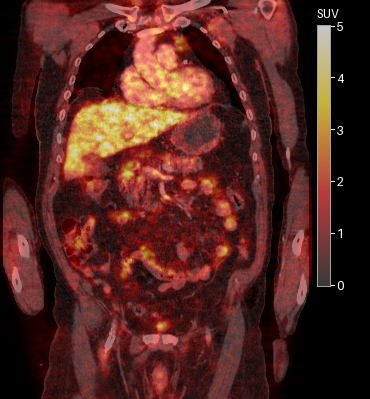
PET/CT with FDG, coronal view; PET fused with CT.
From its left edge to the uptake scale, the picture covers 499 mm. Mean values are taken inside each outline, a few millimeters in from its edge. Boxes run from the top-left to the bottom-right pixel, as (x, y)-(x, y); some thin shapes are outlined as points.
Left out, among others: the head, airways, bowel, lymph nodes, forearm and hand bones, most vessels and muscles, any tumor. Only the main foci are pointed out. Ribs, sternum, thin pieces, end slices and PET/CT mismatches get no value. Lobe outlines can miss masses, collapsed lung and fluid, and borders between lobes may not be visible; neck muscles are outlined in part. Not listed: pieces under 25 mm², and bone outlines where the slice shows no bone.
The plane lies in the middle of the trunk.
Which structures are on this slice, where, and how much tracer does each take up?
The urinary bladder is at (157, 322)-(165, 330). Gallbladder, (83, 154)-(107, 175), SUVmean 1.6. Liver, (63, 102)-(190, 179), SUVmean 3.4. Right middle lobe (71, 66)-(117, 97): SUVmean 0.5. Left upper lobe, outline (190, 27) (203, 33) (222, 56) (243, 112) (232, 104) (230, 89) (225, 81) (197, 57) (188, 42) (188, 38) (183, 33) (183, 30), SUVmean 0.5. Right upper lobe, (80, 32)-(131, 67), SUVmean 0.5. Pancreas, (124, 171)-(151, 207) and (164, 154)-(201, 174) and (147, 184)-(149, 187), SUVmean 1.6. Stomach, (171, 113)-(219, 153), SUVmean 0.8. Myocardium, outline (185, 64) (201, 66) (207, 70) (213, 79) (213, 84) (215, 85) (213, 97) (201, 107) (175, 108) (165, 102) (162, 97) (161, 88) (170, 90) (176, 100) (188, 104) (199, 102) (207, 95) (209, 90) (208, 81) (201, 72) (188, 70) (174, 80) (169, 76) (172, 68) (184, 66), SUVmean 1.8. Right atrium, (118, 64)-(154, 105), SUVmean 2.3. The left ventricle is at (161, 71)-(208, 103), SUVmean 2.4. Right ventricle: (153, 90)-(164, 105). The aorta is at (133, 36)-(164, 86), SUVmean 2.2. The left femoral artery is at (206, 328)-(210, 339). The right femoral artery is at (106, 323)-(115, 348). Portal and splenic vein (145, 167)-(171, 179) and (124, 133)-(131, 137) and (168, 169)-(172, 172): SUVmean 2.2. Main pulmonary artery (155, 44)-(175, 67): SUVmean 2.4. The left iliopsoas is at (224, 300)-(235, 319). Right iliopsoas: (88, 311)-(97, 324). Left pubic bone near the pubic tubercle: (162, 335)-(176, 343). Right pubic bone near the pubic tubercle: (143, 334)-(157, 343). The left clavicle is at (161, 0)-(209, 22), SUVmean 1.6. The right clavicle is at (106, 3)-(137, 22), SUVmean 1.5. Left humerus, (255, 0)-(274, 18), SUVmean 0.8. The sternum is at (133, 16)-(150, 28) and (154, 16)-(161, 26). The right ribs are at (115, 21)-(123, 31) and (98, 31)-(104, 37) and (86, 43)-(92, 50) and (75, 58)-(81, 65) and (69, 75)-(74, 83) and (63, 91)-(70, 97) and (59, 109)-(64, 119) and (57, 133)-(60, 142) and (56, 154)-(60, 161). Left ribs: (178, 17)-(189, 26) and (200, 27)-(205, 32) and (212, 40)-(218, 47) and (224, 56)-(229, 63) and (232, 74)-(236, 82) and (240, 91)-(245, 99) and (247, 109)-(251, 119) and (251, 129)-(254, 138) and (252, 153)-(256, 159).